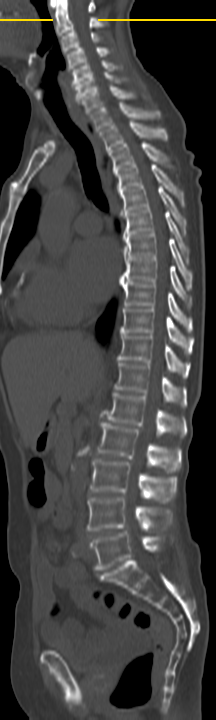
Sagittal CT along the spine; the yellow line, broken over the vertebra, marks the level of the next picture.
The slice is at C2.
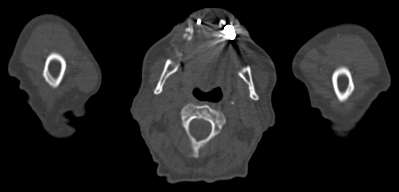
Axial CT, bone window.
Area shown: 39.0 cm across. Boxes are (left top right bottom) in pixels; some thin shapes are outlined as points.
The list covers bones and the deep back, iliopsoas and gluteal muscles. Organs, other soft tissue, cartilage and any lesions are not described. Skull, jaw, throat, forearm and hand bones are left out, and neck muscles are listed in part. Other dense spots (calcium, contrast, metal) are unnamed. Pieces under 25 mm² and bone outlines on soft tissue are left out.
Anatomy:
- C2: (181 104 225 156)
- Left humerus: (332 65 354 102)
- Right humerus: (43 50 65 88)